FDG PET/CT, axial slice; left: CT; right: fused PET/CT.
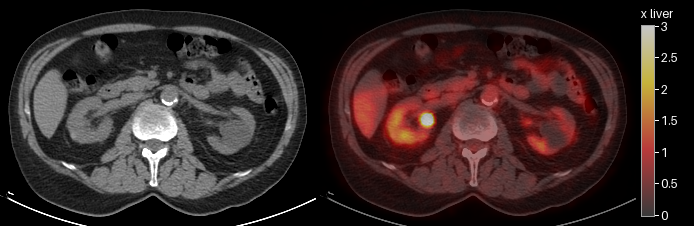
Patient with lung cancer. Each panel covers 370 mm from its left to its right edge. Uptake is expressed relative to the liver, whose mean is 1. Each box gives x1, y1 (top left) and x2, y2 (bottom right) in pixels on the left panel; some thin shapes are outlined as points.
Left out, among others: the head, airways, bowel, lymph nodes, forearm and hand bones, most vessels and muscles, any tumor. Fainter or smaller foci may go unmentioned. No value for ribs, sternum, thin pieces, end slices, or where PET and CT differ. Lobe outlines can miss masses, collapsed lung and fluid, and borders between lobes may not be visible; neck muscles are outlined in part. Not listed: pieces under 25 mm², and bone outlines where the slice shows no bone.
The slice passes through the abdomen.
Anatomy and uptake:
- Left kidney: x1=207 y1=107 x2=254 y2=153; about 0.6 x liver
- Right kidney: x1=67 y1=97 x2=112 y2=143; about 1.4 x liver
- Liver: x1=34 y1=70 x2=66 y2=137; mean uptake on this slice 0.9 times the whole liver's mean
- Pancreas: x1=118 y1=76 x2=149 y2=91; about 0.7 x liver
- Aorta: x1=161 y1=86 x2=178 y2=103; about 0.9 x liver
- IVC: x1=121 y1=93 x2=142 y2=103
- Left paraspinal muscles: x1=159 y1=157 x2=212 y2=196; about 0.3 x liver
- Right paraspinal muscles: x1=92 y1=157 x2=147 y2=191; about 0.3 x liver
- Left psoas muscle: x1=178 y1=127 x2=189 y2=149
- Right psoas muscle: x1=118 y1=125 x2=130 y2=146
- Vertebra: x1=133 y1=115 x2=176 y2=140 and outline 144,149 152,154 164,150 164,154 156,164 156,185 151,185 150,183 152,177 151,166 149,160 143,155
- Right rib: x1=62 y1=162 x2=74 y2=169
- Left rib: x1=233 y1=171 x2=249 y2=176
On PET there is increased uptake at x1=100 y1=113 x2=113 y2=126, in or next to the right kidney (peak above the display maximum of 3 x liver).